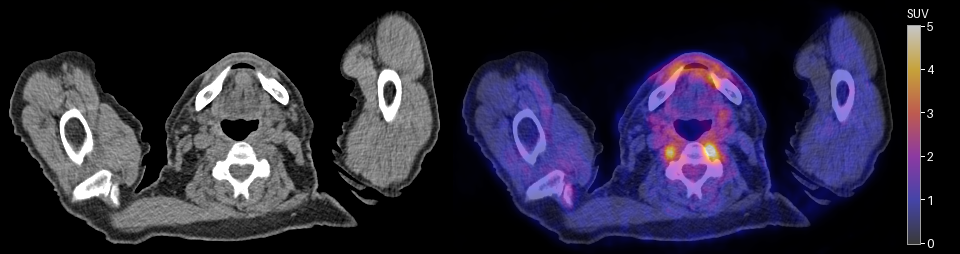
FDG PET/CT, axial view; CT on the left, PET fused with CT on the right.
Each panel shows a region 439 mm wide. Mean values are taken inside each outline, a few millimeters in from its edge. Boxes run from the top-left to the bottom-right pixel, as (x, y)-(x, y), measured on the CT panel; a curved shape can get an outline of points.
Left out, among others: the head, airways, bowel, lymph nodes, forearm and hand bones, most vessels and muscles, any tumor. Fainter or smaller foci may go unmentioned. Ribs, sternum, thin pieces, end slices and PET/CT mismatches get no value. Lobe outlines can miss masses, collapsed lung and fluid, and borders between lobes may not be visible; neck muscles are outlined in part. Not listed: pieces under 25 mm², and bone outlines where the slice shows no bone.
Level of the middle cervical spine.
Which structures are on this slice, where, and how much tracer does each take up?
[{"structure": "right clavicle", "location": "(111, 186)-(117, 201)"}, {"structure": "left humerus", "location": "(378, 67)-(400, 120)", "uptake": "SUVmean about 1.1"}, {"structure": "right humerus", "location": "(60, 106)-(92, 163)", "uptake": "SUVmean about 1.0"}, {"structure": "right scapula", "location": "(74, 170)-(110, 198)", "uptake": "SUVmean about 1.1"}, {"structure": "cervical vertebrae (parts of two levels)", "location": "(232, 142)-(251, 153) and outline (229, 153) (237, 159) (248, 159) (253, 154) (257, 162) (268, 163) (268, 173) (255, 176) (246, 186) (247, 198) (243, 193) (235, 196) (234, 185) (228, 179) (214, 176) (217, 162) (226, 161)", "uptake": "SUVmean about 1.8"}]
Focal uptake at the level of the middle of the neck, left of the midline, next to the spine, at (249, 140)-(269, 161): peak over SUV 5, where the scale ends. Focal uptake at the level of the middle of the neck, right of the midline, next to the spine, at (212, 144)-(223, 160): peak SUV 4.7 in this picture. There is a focus of increased uptake at the level of the middle of the neck, over 4 cm in front of the spine (peak SUV 3.9 in this picture), at (244, 65)-(266, 87). There is a focus of increased uptake at the level of the middle of the neck, over 4 cm in front of the spine (peak SUV 3.6 in this picture), at (216, 63)-(242, 77). At the edge of a vertebra, degenerative change or muscle can take up FDG; infection, inflammation or a tumor can look the same.